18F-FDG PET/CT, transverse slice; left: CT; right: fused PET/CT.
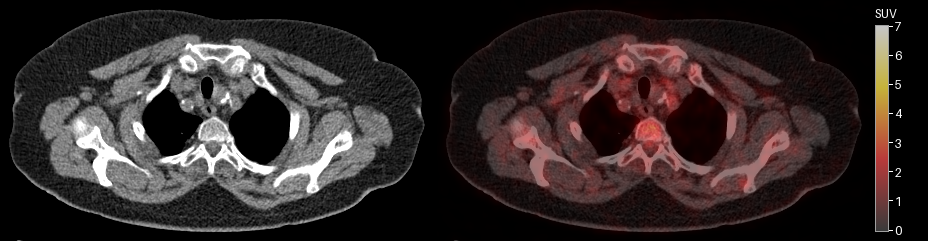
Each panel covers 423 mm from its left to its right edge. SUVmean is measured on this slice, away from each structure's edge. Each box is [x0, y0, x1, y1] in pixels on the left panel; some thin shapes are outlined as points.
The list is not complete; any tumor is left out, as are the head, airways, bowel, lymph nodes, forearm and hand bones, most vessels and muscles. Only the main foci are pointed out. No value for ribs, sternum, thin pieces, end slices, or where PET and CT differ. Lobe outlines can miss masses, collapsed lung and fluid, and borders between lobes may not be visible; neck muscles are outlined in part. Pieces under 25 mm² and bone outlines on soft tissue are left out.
The slice passes through the thoracic inlet.
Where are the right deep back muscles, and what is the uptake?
At [181, 160, 206, 179]; SUVmean 0.7.
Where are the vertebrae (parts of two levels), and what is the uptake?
At [198, 117, 229, 141] and [181, 145, 209, 165] and [216, 145, 240, 170] and [205, 157, 217, 173]; SUVmean 2.5.
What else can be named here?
Right humerus: [73, 117, 91, 134]
Left ribs: outline 243,49 252,59 262,65 264,78 274,88 275,94 268,88 256,84 253,79 255,73 252,72 253,67 241,53 and [289, 114, 298, 138] and outline 230,137 233,145 242,156 257,165 272,166 271,170 262,173 245,167 232,154 228,142
Right clavicle: [179, 54, 196, 70]
Right scapula: outline 92,124 98,128 102,139 128,161 108,163 106,176 110,185 103,185 93,169 96,152 81,147 76,141 77,135; SUVmean 1.2
Left upper lobe: [230, 89, 288, 162]; SUVmean 0.4
Left scapula: outline 341,131 348,132 351,146 331,157 317,178 315,191 306,190 309,178 299,174 277,184 287,169 318,160 328,143; SUVmean 1.1
Right upper lobe: [144, 92, 200, 153]; SUVmean 0.3
Left clavicle: [231, 58, 245, 72]
Sternum: [189, 44, 241, 62]
Right ribs: [147, 68, 172, 102] and [133, 123, 144, 139] and [162, 144, 196, 162]
Left deep back muscles: [216, 162, 240, 182]; SUVmean 0.7